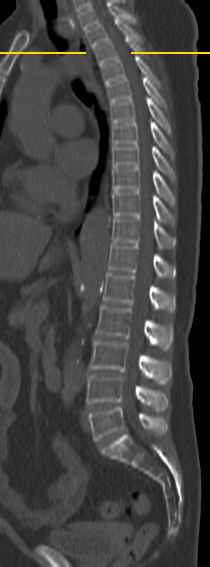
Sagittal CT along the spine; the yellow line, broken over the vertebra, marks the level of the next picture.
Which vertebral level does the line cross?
The slice is at T3.
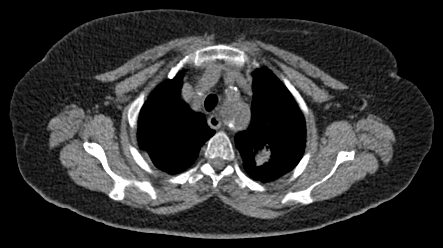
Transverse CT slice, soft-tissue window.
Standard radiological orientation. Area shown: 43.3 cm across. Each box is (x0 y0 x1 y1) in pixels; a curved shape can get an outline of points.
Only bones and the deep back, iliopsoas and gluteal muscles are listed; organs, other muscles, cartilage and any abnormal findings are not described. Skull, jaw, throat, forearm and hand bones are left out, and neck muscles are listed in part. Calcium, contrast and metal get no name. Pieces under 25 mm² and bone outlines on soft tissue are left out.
T3 at (206 133 233 159) and (201 168 222 184). Part of T4 at (189 174 202 181) and (203 163 213 172) and (223 167 233 173) and (237 179 243 186). Left rib 1 at (239 54 244 63). The left rib 2 is at (284 80 306 113). Left rib 3: (292 154 308 178). Left rib 4 at (234 164 263 190). Right rib 1: (167 63 181 78) and (194 52 200 62). Right rib 2: (129 96 142 127). Right rib 3: (130 148 151 172). Right rib 4: (171 166 198 183). Sternum at (197 45 242 63). Left scapula at outline 341,151 352,151 353,157 341,162 330,176 311,190 310,201 284,200 289,192 303,190 325,177. Right scapula at outline 86,141 100,145 109,167 124,179 132,181 140,176 142,182 148,182 153,195 130,185 122,198 113,198 110,192 114,183 101,162 85,150. Left paraspinal muscles: (220 177 246 198). Right paraspinal muscles at (186 177 211 195).